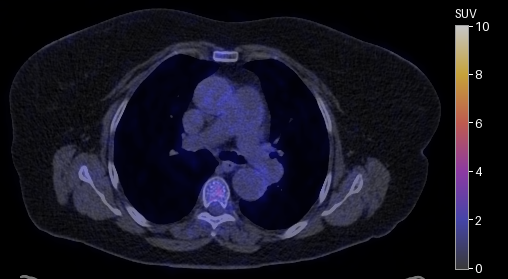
18F-FDG PET/CT, axial slice; PET fused with CT.
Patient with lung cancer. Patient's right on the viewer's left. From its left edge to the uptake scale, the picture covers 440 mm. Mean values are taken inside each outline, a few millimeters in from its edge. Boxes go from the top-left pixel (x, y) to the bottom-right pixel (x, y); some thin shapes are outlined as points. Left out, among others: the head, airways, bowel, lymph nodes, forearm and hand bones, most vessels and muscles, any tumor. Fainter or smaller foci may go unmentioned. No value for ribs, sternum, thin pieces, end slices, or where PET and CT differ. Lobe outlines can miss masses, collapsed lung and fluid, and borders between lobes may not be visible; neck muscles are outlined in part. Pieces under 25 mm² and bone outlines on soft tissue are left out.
Thoracic level.
[{"structure": "left lower lobe", "location": "(241, 175) to (321, 228)", "uptake": "SUVmean about 0.4"}, {"structure": "right lower lobe", "location": "outline (207, 161) (217, 163) (201, 184) (194, 205) (183, 216) (155, 222) (139, 211) (181, 189) (199, 164)", "uptake": "SUVmean about 0.3"}, {"structure": "left upper lobe", "location": "(245, 60) to (327, 182)", "uptake": "SUVmean about 0.3"}, {"structure": "right upper lobe", "location": "(114, 55) to (217, 210)", "uptake": "SUVmean about 0.3"}, {"structure": "aorta", "location": "(193, 75) to (232, 113) and (231, 166) to (266, 200)", "uptake": "SUVmean about 1.3"}, {"structure": "pulmonary artery", "location": "outline (244, 87) (254, 90) (260, 97) (258, 142) (278, 166) (274, 176) (267, 176) (251, 163) (242, 153) (235, 134) (214, 143) (187, 145) (187, 141) (197, 138) (230, 108) (238, 90)", "uptake": "SUVmean about 1.2"}, {"structure": "left deep back muscles", "location": "(219, 223) to (254, 243)", "uptake": "SUVmean about 0.7"}, {"structure": "right deep back muscles", "location": "(181, 221) to (209, 239)", "uptake": "SUVmean about 0.8"}, {"structure": "left scapula", "location": "(323, 174) to (362, 214)"}, {"structure": "right scapula", "location": "(79, 165) to (119, 213)"}, {"structure": "sternum", "location": "(213, 51) to (238, 61)"}, {"structure": "vertebra", "location": "(202, 177) to (229, 206) and (198, 212) to (235, 226)", "uptake": "SUVmean about 2.2"}, {"structure": "right ribs", "location": "(110, 101) to (126, 133) and (108, 163) to (118, 189) and (127, 207) to (149, 226)"}, {"structure": "left ribs", "location": "(318, 97) to (331, 133) and (319, 174) to (331, 203) and (278, 221) to (306, 237)"}]